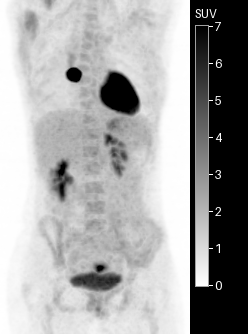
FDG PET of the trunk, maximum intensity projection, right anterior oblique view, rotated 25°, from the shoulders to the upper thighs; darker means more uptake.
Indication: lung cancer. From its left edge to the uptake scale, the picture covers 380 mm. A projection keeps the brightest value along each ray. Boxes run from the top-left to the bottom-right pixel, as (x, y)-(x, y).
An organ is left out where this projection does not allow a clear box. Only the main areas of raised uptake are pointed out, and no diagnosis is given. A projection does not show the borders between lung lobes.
Visible uptake, head to foot:
- Heart: (78, 63)-(138, 117); peak over SUV 7, where the scale ends
- Liver: (34, 107)-(152, 184); projected value about SUV 2.0
- Left kidney: (101, 132)-(134, 181); peak SUV 6.6 in this picture
- Right kidney: (42, 157)-(77, 207); peak over SUV 7, where the scale ends
- Urinary bladder: (69, 269)-(124, 297); peak SUV 6.2 in this picture
Focal uptake in the right lung field, in or next to the right middle lobe, at (64, 66)-(81, 83): peak over SUV 7, where the scale ends. There is a focus of increased uptake in the right arm or shoulder (peak SUV 3.5 in this picture), at (44, 0)-(52, 7). Focal uptake at the level of the chest, 12 cm right of the midline, at (24, 12)-(37, 33): peak SUV 3.3 in this picture. Focal uptake over the right deep back muscles, at (67, 53)-(76, 67): peak SUV 3.0 in this picture.
Further increased uptake at (93, 263)-(107, 273) (peak over SUV 7, where the scale ends) lies outside the named organs, though on this projection it may overlap them.